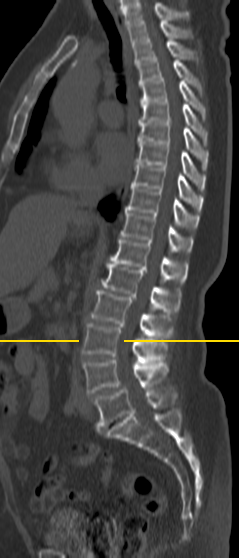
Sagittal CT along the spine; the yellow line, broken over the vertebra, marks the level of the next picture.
The line crosses the L3 vertebral body.
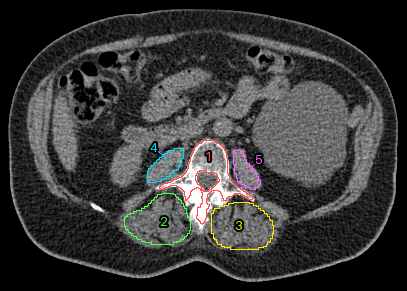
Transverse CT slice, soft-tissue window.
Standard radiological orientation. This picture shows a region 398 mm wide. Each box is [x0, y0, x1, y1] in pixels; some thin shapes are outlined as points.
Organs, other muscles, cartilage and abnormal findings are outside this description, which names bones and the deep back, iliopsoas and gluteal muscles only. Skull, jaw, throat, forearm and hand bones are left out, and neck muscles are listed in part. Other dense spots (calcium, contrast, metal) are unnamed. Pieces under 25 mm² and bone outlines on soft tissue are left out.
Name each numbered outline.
1: L3 vertebra
2: right deep back muscles
3: left deep back muscles
4: right psoas
5: left psoas
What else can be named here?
Part of L2: [190, 190, 200, 218] and [211, 193, 221, 204]
Right 12th rib: [91, 203, 101, 210]